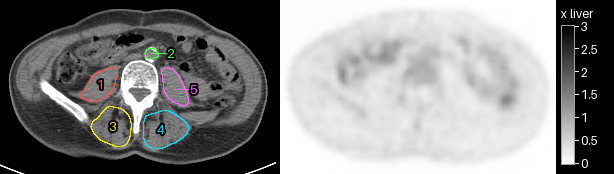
PET/CT with FDG, axial slice; CT on the left, PET in inverted gray scale on the right.
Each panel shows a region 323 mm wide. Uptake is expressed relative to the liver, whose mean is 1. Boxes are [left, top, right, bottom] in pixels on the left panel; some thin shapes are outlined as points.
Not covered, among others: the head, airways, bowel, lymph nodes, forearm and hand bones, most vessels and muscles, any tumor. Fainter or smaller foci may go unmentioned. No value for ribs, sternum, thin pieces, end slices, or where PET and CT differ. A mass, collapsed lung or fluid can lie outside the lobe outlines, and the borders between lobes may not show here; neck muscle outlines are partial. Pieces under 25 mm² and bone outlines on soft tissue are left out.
Level of the iliac crests.
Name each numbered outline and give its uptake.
1: right psoas, mean uptake 0.3 times the liver's
2: aorta
3: right deep back muscles, mean uptake 0.3 times the liver's
4: left deep back muscles, mean uptake 0.3 times the liver's
5: left psoas, mean uptake 0.3 times the liver's
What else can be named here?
Right ilium: outline 42,82 46,82 79,106 85,117 80,120 44,92 41,88
Vertebra: [119, 61, 157, 132]; mean uptake 0.8 times the liver's